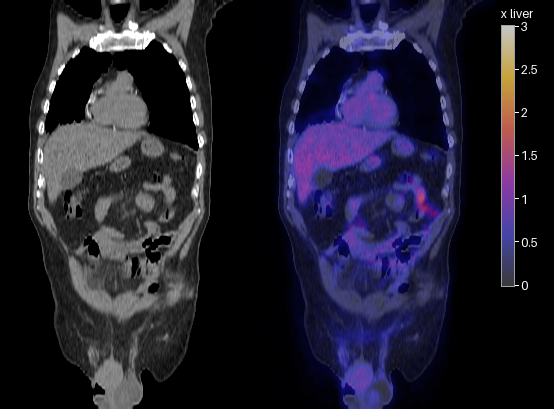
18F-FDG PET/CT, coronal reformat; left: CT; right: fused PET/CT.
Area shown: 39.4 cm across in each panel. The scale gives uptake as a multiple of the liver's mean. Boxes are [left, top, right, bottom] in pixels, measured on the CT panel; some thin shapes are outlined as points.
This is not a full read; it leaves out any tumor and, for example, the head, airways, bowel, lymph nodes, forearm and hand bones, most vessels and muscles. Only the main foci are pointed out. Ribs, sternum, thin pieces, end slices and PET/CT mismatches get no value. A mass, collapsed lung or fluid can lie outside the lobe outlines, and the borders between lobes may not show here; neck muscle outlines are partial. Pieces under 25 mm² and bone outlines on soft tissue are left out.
The plane lies in the front part of the trunk.
| Structure | Location | Uptake |
|---|---|---|
| gallbladder | [61, 169, 82, 189] | about 0.2 x liver |
| liver | [43, 125, 145, 202] | here 0.9 times the whole liver's mean |
| lower lobe of the left lung | [150, 109, 198, 149] | about 0.1 x liver |
| middle lobe of the right lung | [45, 84, 91, 130] | about 0.2 x liver |
| upper lobe of the left lung | [113, 41, 189, 127] | about 0.1 x liver |
| upper lobe of the right lung | [57, 47, 111, 83] | about 0.2 x liver |
| stomach with its contents | [141, 134, 163, 155] and [110, 156, 129, 171] | about 0.7 x liver |
| heart muscle | [113, 94, 148, 130] | about 0.8 x liver |
| right atrium | [89, 97, 95, 115] | - |
| left ventricle | [121, 100, 143, 124] | about 0.8 x liver |
| right ventricle | [93, 78, 131, 127] | about 0.8 x liver |
| pulmonary artery | [119, 72, 132, 83] | - |
| left clavicle | [129, 22, 136, 30] | - |
| sternum | [98, 31, 137, 49] | - |
| right ribs | [73, 50, 78, 58] and [59, 66, 64, 74] and [50, 81, 55, 93] and [44, 100, 48, 111] and [39, 122, 43, 133] and [38, 150, 41, 161] | - |
| left ribs | [163, 44, 170, 52] and [179, 62, 185, 71] and [186, 78, 190, 90] and [190, 97, 194, 108] and [193, 116, 197, 124] and [198, 137, 203, 146] and [197, 165, 201, 177] and [193, 187, 197, 196] | - |